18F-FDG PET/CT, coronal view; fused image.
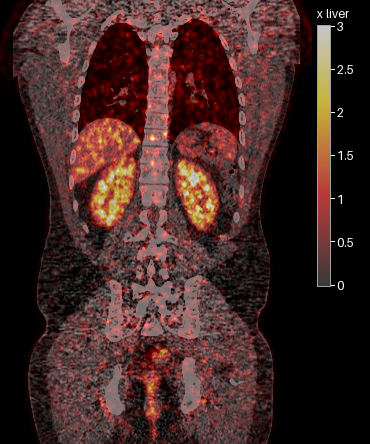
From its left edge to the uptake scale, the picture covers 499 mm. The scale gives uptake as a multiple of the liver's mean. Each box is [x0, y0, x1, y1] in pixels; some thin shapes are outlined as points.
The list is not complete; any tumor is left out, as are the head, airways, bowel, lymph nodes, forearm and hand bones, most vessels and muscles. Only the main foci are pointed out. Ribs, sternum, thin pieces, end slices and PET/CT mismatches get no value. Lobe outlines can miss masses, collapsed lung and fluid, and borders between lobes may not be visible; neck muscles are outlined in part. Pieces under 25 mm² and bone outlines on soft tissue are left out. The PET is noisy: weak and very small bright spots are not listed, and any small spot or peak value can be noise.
The plane lies in the back part of the trunk.
Left kidney, [175, 158, 217, 229], about 1.9 x liver. Right kidney [91, 157, 134, 226]: about 1.9 x liver. Liver [74, 119, 137, 182]: mean uptake on this slice 1.1 times the whole liver's mean. Lower lobe of the left lung, [170, 51, 238, 143], about 0.5 x liver. Lower lobe of the right lung, [77, 62, 146, 138], about 0.4 x liver. The upper lobe of the left lung is at [174, 19, 235, 90], about 0.4 x liver. Upper lobe of the right lung, [87, 22, 145, 74], about 0.4 x liver. The spleen is at [177, 125, 237, 166], about 0.8 x liver. Stomach with its contents [180, 130, 196, 144]: about 0.6 x liver. Aorta: [170, 73, 176, 91]. The left paraspinal muscles are at [160, 0, 179, 22] and [165, 259, 190, 276], about 0.2 x liver. Right paraspinal muscles, [113, 251, 143, 286] and [134, 0, 154, 25], about 0.2 x liver. The left gluteus maximus is at [209, 318, 254, 443], about 0.3 x liver. Right gluteus maximus, [49, 312, 97, 443], about 0.3 x liver. The left gluteus medius is at [197, 281, 231, 357], about 0.2 x liver. Right gluteus medius [84, 283, 109, 342]: about 0.2 x liver. Left psoas muscle at [169, 195, 184, 232]. The right psoas muscle is at [126, 196, 138, 223]. The left iliac bone is at [182, 275, 201, 337], about 0.3 x liver. Left pelvic bone, [180, 358, 199, 412], about 0.2 x liver. Right iliac bone, [105, 280, 121, 340], about 0.4 x liver. Right pelvic bone [105, 365, 123, 414]: about 0.2 x liver. Sacrum, [153, 289, 182, 335] and [120, 297, 148, 337] and [141, 318, 162, 335], about 0.4 x liver. Left femur: [230, 380, 235, 384]. Left scapula outline 248,0 259,0 248,19 252,30 258,32 254,55 250,52 247,43 246,22 237,12 225,5 226,3 230,7 241,7: about 0.3 x liver. Right scapula outline 49,0 60,0 65,11 74,18 89,10 70,29 66,63 61,61 58,52 58,44 66,39 66,26 55,10 48,5: about 0.3 x liver. Vertebrae (parts of 17 levels) [154, 1, 158, 8] and [154, 13, 160, 22] and [148, 16, 177, 34] and [138, 18, 145, 27] and [163, 34, 168, 41] and [148, 35, 154, 43] and [161, 45, 168, 49] and [148, 50, 168, 65] and [148, 66, 167, 81] and [147, 82, 168, 96] and [146, 98, 167, 112] and [144, 114, 167, 128] and [143, 130, 167, 144] and [140, 147, 168, 163] and [139, 166, 168, 182] and [140, 186, 167, 204] and [140, 211, 147, 223] and [157, 211, 166, 223] and [145, 227, 147, 235] and [157, 227, 159, 236] and [124, 229, 143, 241] and [157, 229, 176, 242] and [141, 239, 163, 257] and [161, 248, 166, 260] and [136, 251, 140, 258] and [179, 255, 182, 258] and [147, 259, 154, 276] and [160, 270, 165, 274] and [163, 271, 168, 277] and [136, 273, 139, 277] and [133, 278, 168, 294]: about 0.5 x liver. Right ribs at [101, 10, 120, 27] and [126, 18, 137, 25] and [138, 31, 145, 40] and [89, 41, 95, 53] and [146, 48, 148, 55] and [82, 60, 88, 71] and [77, 76, 83, 87] and [74, 95, 79, 105] and [73, 110, 79, 121] and [72, 127, 76, 141] and [70, 149, 74, 163] and [69, 176, 72, 188] and [73, 201, 76, 210] and [82, 226, 87, 232]. Left ribs at [180, 15, 190, 22] and [171, 32, 178, 39] and [219, 35, 228, 49] and [169, 48, 171, 56] and [229, 57, 235, 69] and [235, 76, 240, 87] and [238, 94, 243, 105] and [239, 111, 243, 124] and [239, 130, 243, 144] and [239, 155, 243, 169] and [239, 186, 243, 197] and [233, 212, 238, 222].
On PET there is increased uptake at [179, 161, 204, 185], [193, 205, 203, 222] and [205, 199, 212, 210], in or next to the left kidney (highest among them: peak above the display maximum of 3 x liver). On PET there is increased uptake at [94, 180, 107, 204], [94, 189, 118, 225] and [107, 166, 132, 182], in or next to the right kidney (brightest of these: peak above the display maximum of 3 x liver).